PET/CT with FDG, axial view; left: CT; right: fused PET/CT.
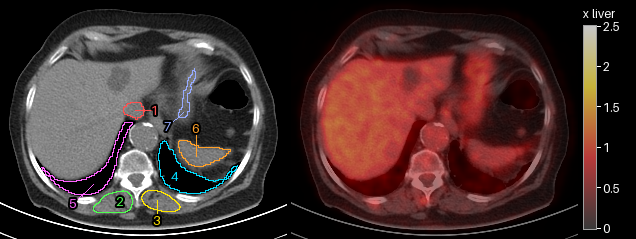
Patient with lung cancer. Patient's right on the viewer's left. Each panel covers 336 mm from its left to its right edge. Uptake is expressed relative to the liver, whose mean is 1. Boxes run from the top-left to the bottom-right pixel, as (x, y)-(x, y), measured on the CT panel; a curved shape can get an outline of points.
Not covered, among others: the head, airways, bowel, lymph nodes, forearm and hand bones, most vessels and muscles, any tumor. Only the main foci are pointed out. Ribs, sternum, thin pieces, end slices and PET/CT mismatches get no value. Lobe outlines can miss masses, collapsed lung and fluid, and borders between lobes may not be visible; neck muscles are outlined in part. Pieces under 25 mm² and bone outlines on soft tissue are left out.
Lower chest and upper abdomen.
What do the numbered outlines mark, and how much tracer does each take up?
1: inferior vena cava, mean uptake 0.8 times the liver's
2: right deep back muscles, mean uptake 0.4 times the liver's
3: left deep back muscles, mean uptake 0.3 times the liver's
4: left lower lobe, mean uptake 0.4 times the liver's
5: right lower lobe
6: spleen, mean uptake 0.7 times the liver's
7: stomach
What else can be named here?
Liver: (31, 58)-(162, 178); here 1.0 times the whole liver's mean
Aorta: (130, 124)-(157, 149); mean uptake 0.8 times the liver's
Vertebrae (parts of two levels): (118, 150)-(152, 184) and (122, 183)-(150, 199)
Right ribs: (49, 47)-(65, 63) and (26, 87)-(34, 109) and (30, 154)-(56, 191) and (114, 173)-(118, 180) and (77, 198)-(95, 203)
Left ribs: (241, 67)-(251, 84) and (253, 108)-(258, 126) and (229, 153)-(249, 183) and (176, 194)-(197, 201)